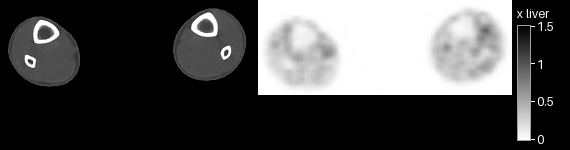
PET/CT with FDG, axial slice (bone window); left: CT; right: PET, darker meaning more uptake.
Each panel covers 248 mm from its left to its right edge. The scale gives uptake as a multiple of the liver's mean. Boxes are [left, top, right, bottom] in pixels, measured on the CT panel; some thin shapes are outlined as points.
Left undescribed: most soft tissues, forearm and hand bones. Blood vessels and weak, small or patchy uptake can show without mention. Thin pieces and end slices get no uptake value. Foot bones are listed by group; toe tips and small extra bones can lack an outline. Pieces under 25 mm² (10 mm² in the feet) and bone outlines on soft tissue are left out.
Lower legs.
| Structure | Location | Uptake |
|---|---|---|
| left fibula | [220, 45, 232, 59] | - |
| right fibula | [24, 54, 35, 67] | - |
| left tibia | [191, 11, 218, 36] | mean uptake 0.1 times the liver's |
| right tibia | [33, 19, 60, 44] | mean uptake 0.1 times the liver's |